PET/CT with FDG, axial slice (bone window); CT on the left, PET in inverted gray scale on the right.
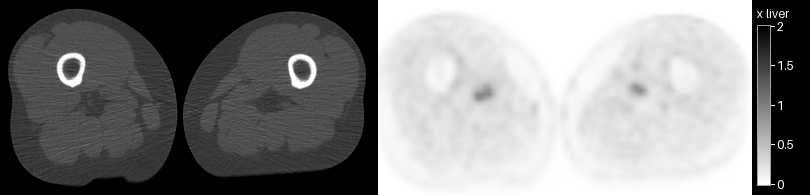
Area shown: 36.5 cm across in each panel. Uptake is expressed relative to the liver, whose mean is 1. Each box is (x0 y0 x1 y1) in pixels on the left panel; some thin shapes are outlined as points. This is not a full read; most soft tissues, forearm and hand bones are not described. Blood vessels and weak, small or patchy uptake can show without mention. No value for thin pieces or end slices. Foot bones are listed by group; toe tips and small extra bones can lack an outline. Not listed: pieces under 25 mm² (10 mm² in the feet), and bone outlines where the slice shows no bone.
Thigh level.
Left femur, (287 52 317 89), mean uptake 0.1 times the liver's. Right femur, (56 51 85 87), mean uptake 0.2 times the liver's.